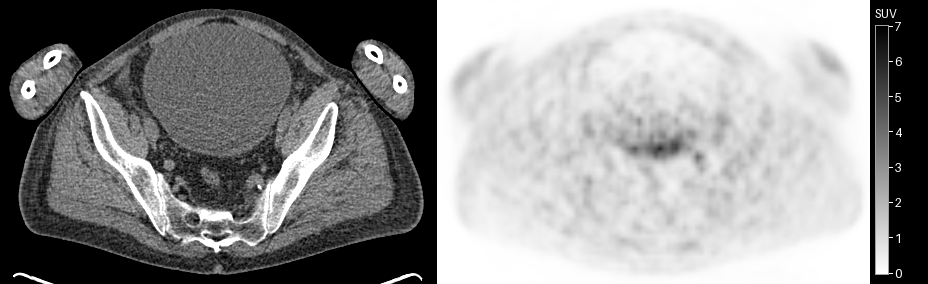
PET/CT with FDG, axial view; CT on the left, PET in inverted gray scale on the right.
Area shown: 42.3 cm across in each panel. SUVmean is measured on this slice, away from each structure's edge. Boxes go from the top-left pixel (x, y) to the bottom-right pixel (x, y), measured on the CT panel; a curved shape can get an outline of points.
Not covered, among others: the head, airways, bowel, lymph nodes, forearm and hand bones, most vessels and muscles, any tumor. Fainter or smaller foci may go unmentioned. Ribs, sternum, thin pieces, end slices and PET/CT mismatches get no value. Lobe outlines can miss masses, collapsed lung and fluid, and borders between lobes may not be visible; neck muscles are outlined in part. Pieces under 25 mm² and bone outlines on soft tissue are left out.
Pelvis.
Outlined structures:
- Urinary bladder: (143, 25) to (291, 157); peak SUV 5.9 in this picture
- Left iliac artery: (278, 107) to (291, 129)
- Right iliac artery: (141, 110) to (150, 126)
- Left iliac vein: (275, 129) to (280, 145)
- Right iliac vein: (146, 120) to (157, 142)
- Left deep back muscles: (231, 244) to (248, 254)
- Right deep back muscles: (183, 241) to (206, 254); SUVmean 1.1
- Left gluteus maximus: outline (383, 184) (390, 196) (387, 202) (370, 213) (324, 226) (280, 248) (267, 248) (272, 238) (290, 229) (306, 215) (351, 203); SUVmean 0.9
- Right gluteus maximus: outline (52, 192) (78, 203) (128, 215) (156, 230) (170, 249) (154, 248) (117, 229) (63, 213) (50, 200); SUVmean 0.8
- Left gluteus medius: (303, 117) to (385, 206); SUVmean 1.0
- Right gluteus medius: (52, 120) to (137, 209); SUVmean 0.8
- Left gluteus minimus: outline (349, 107) (360, 115) (351, 151) (336, 166) (314, 177) (315, 169) (337, 145) (341, 113); SUVmean 1.1
- Right gluteus minimus: outline (77, 104) (82, 107) (89, 139) (119, 173) (120, 180) (90, 165) (81, 156) (70, 125) (70, 113); SUVmean 1.1
- Left iliopsoas: (280, 83) to (336, 151); SUVmean 1.1
- Right iliopsoas: (95, 93) to (146, 154); SUVmean 1.0
- Left ilium: outline (329, 103) (337, 107) (330, 151) (310, 173) (279, 226) (271, 233) (266, 223) (271, 184) (284, 160) (311, 134); SUVmean 1.5
- Right ilium: outline (81, 92) (88, 93) (96, 101) (116, 142) (134, 157) (150, 164) (162, 200) (163, 228) (154, 225) (123, 175) (95, 145); SUVmean 1.3
- Sacrum: (158, 177) to (268, 251); SUVmean 0.9
Increased uptake in or close to the urinary bladder lies at (212, 140) to (243, 155); peak SUV 5.9 in this picture.